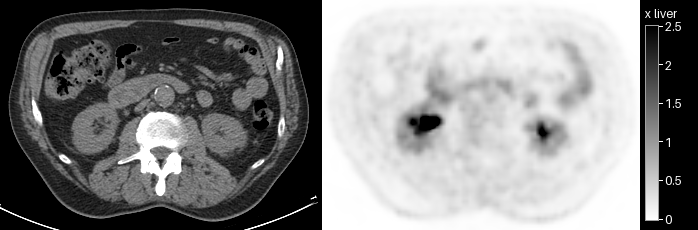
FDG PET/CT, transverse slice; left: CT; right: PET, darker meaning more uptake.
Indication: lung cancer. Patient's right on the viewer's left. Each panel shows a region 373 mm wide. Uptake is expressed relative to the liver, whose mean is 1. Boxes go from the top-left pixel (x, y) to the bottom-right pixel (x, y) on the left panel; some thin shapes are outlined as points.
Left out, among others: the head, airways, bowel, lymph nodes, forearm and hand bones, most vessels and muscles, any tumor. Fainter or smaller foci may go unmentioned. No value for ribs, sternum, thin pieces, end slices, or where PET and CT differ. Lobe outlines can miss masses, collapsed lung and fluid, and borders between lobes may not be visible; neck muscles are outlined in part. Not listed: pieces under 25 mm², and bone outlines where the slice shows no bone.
Abdomen.
[{"structure": "left kidney", "location": "(202, 113) to (246, 153)", "uptake": "mean uptake 1.1 times the liver's"}, {"structure": "right kidney", "location": "(71, 103) to (118, 153)", "uptake": "mean uptake 1.1 times the liver's"}, {"structure": "aorta", "location": "(154, 85) to (174, 107)", "uptake": "mean uptake 0.6 times the liver's"}, {"structure": "inferior vena cava", "location": "(135, 100) to (146, 109)"}, {"structure": "left deep back muscles", "location": "(168, 166) to (232, 204)", "uptake": "mean uptake 0.3 times the liver's"}, {"structure": "right deep back muscles", "location": "(92, 165) to (152, 202)", "uptake": "mean uptake 0.3 times the liver's"}, {"structure": "left psoas", "location": "(187, 119) to (204, 156)", "uptake": "mean uptake 0.2 times the liver's"}, {"structure": "right psoas", "location": "(119, 121) to (135, 154)", "uptake": "mean uptake 0.4 times the liver's"}, {"structure": "vertebrae (parts of two levels)", "location": "(119, 113) to (184, 172) and (168, 153) to (180, 172) and (147, 161) to (174, 194)"}, {"structure": "right ribs", "location": "(33, 105) to (40, 123) and (59, 155) to (69, 163)"}, {"structure": "left rib", "location": "(252, 160) to (263, 167)"}]
On PET there is increased uptake at (216, 125) to (226, 138), in or next to the left kidney (peak over 2.5 x liver, where the scale ends). On PET there is increased uptake at (87, 115) to (118, 133), in or next to the right kidney (peak over 2.5 x liver, where the scale ends).